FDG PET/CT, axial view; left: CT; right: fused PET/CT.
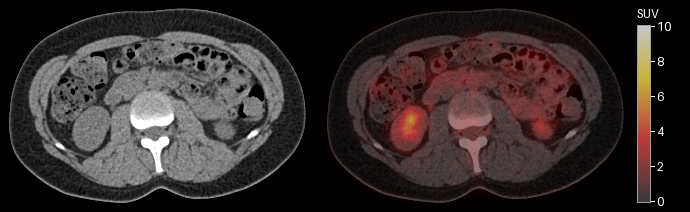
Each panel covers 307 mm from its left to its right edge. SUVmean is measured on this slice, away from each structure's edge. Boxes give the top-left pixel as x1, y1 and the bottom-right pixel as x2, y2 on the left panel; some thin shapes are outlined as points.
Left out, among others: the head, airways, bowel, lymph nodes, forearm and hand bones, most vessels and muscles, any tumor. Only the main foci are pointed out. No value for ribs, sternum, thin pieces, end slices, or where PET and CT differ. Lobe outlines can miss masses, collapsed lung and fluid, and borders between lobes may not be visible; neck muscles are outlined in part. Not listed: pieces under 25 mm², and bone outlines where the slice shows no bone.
Abdominal level.
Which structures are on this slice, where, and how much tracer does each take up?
Outlined structures:
- Left kidney: x1=215 y1=124 x2=233 y2=138
- Right kidney: x1=72 y1=107 x2=108 y2=149; mean SUV 3.4
- Aorta: x1=148 y1=79 x2=161 y2=89
- IVC: x1=126 y1=85 x2=139 y2=95
- Left paraspinal muscles: x1=163 y1=140 x2=228 y2=180; mean SUV 0.4
- Right paraspinal muscles: x1=85 y1=148 x2=153 y2=184; mean SUV 0.4
- Left psoas muscle: x1=175 y1=100 x2=201 y2=132; mean SUV 0.5
- Right psoas muscle: x1=111 y1=107 x2=128 y2=141; mean SUV 0.6
- Vertebra: x1=131 y1=116 x2=171 y2=127 and x1=142 y1=137 x2=168 y2=170
- Right rib: x1=55 y1=142 x2=64 y2=149
- Left rib: x1=248 y1=130 x2=258 y2=136
On PET there is increased uptake at x1=85 y1=112 x2=98 y2=134, in or next to the right kidney (SUV up to 6.3 here).